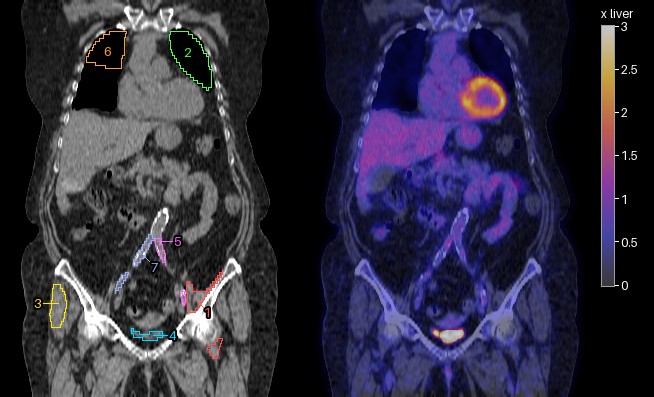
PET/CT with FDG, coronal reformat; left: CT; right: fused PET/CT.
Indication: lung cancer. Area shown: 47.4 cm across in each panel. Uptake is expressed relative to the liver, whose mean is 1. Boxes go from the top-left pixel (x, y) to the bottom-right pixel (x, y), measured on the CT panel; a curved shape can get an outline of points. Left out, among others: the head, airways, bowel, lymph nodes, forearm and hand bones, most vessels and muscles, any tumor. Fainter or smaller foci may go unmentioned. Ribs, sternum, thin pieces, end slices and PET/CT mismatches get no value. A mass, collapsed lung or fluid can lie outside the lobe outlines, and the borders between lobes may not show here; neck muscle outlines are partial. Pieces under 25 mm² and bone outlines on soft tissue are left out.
The plane lies in the middle of the trunk.
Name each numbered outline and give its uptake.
1: left iliopsoas, mean uptake 0.3 times the liver's
2: left upper lobe, mean uptake 0.3 times the liver's
3: right gluteus medius, mean uptake 0.3 times the liver's
4: urinary bladder, peak over 3 x liver, where the scale ends
5: left iliac or femoral artery
6: right upper lobe, mean uptake 0.3 times the liver's
7: right iliac artery
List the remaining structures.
Gallbladder: (68, 184) to (83, 193)
Liver: (56, 113) to (159, 212); mean uptake on this slice 0.9 times the whole liver's mean
Right lower lobe: (73, 106) to (79, 108)
Right middle lobe: (73, 63) to (119, 108); mean uptake 0.3 times the liver's
Pancreas: (126, 156) to (179, 177); mean uptake 0.8 times the liver's
Stomach: (155, 122) to (181, 149); mean uptake 0.9 times the liver's
Right thyroid lobe: (145, 3) to (148, 8)
Myocardium: outline (171, 78) (187, 78) (193, 84) (197, 84) (198, 90) (203, 97) (204, 105) (203, 112) (197, 115) (196, 118) (186, 118) (185, 121) (182, 121) (181, 118) (166, 118) (162, 112) (159, 112) (153, 100) (165, 100) (171, 112) (178, 113) (179, 116) (190, 116) (191, 113) (196, 113) (199, 108) (198, 97) (188, 83) (177, 83) (170, 93) (164, 93) (163, 81) (170, 81); mean uptake 1.7 times the liver's
Right atrium: (117, 75) to (149, 118); mean uptake 0.8 times the liver's
Left ventricle: (155, 84) to (198, 115); mean uptake 1.3 times the liver's
Right ventricle: (147, 100) to (165, 118); mean uptake 0.7 times the liver's
Aorta: (129, 34) to (155, 90) and (150, 209) to (168, 233); mean uptake 0.8 times the liver's
Left external iliac vein: (178, 303) to (184, 315)
Right external iliac vein: (114, 294) to (121, 308)
Portal and splenic vein: (152, 172) to (162, 174)
Main pulmonary artery: (152, 56) to (169, 80); mean uptake 0.8 times the liver's
Left gluteus medius: (229, 275) to (246, 324); mean uptake 0.3 times the liver's
Left gluteus minimus: (216, 288) to (230, 327); mean uptake 0.3 times the liver's
Right gluteus minimus: (64, 281) to (79, 324); mean uptake 0.3 times the liver's
Right iliopsoas: outline (82, 284) (88, 291) (93, 291) (94, 294) (102, 297) (103, 300) (107, 300) (107, 315) (99, 315) (95, 303) (92, 302) and (78, 341) to (88, 355); mean uptake 0.4 times the liver's
Left hip bone: outline (229, 259) (234, 259) (240, 271) (237, 271) (232, 277) (228, 277) (221, 284) (220, 290) (217, 291) (217, 296) (211, 306) (211, 318) (199, 321) (192, 337) (174, 337) (160, 355) (157, 355) (156, 358) (150, 358) (148, 355) (149, 350) (161, 347) (165, 341) (168, 341) (185, 316) (199, 312) (200, 306) (212, 288) (223, 277) (223, 272) (226, 271); mean uptake 0.5 times the liver's
Right hip bone: outline (61, 259) (66, 259) (73, 277) (90, 297) (97, 315) (106, 316) (107, 319) (110, 319) (124, 334) (127, 341) (130, 341) (135, 347) (139, 347) (140, 350) (144, 350) (146, 358) (138, 358) (136, 353) (131, 352) (121, 340) (103, 337) (99, 327) (95, 327) (94, 324) (88, 324) (84, 315) (83, 303) (73, 284) (66, 277) (62, 277) (61, 274) (55, 274) (56, 266) (59, 265); mean uptake 0.5 times the liver's
Left clavicle: (160, 9) to (172, 24); mean uptake 0.5 times the liver's
Right clavicle: (125, 9) to (142, 24); mean uptake 0.5 times the liver's
Left femur: (196, 322) to (215, 340); mean uptake 0.2 times the liver's
Right femur: (84, 322) to (98, 340)
Sternum: (139, 19) to (162, 30)
Right ribs: (97, 31) to (104, 37) and (85, 47) to (89, 52) and (78, 63) to (83, 71) and (73, 81) to (77, 90) and (67, 97) to (72, 102) and (64, 113) to (68, 124) and (59, 138) to (61, 146) and (53, 163) to (58, 171)
Left ribs: (206, 47) to (209, 55) and (211, 59) to (215, 71) and (215, 78) to (220, 90) and (218, 91) to (222, 99) and (219, 106) to (224, 115) and (225, 131) to (228, 140) and (229, 153) to (233, 162)